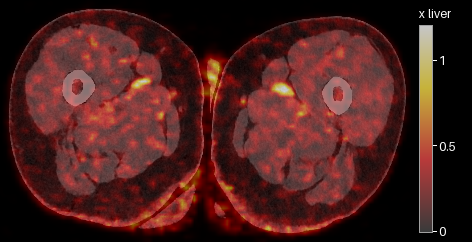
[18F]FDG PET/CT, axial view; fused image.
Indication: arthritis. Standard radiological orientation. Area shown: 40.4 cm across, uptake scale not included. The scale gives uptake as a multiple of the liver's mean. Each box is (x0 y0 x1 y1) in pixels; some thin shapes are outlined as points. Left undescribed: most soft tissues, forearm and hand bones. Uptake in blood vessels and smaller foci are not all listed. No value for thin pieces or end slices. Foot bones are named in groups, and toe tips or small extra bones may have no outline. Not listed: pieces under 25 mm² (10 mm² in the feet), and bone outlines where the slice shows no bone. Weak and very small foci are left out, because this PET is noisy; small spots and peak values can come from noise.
Thighs.
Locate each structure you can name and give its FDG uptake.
Structures:
Left femur: (322 76 353 113); about 0.2 x liver
Right femur: (62 68 95 105); about 0.2 x liver
A focus of increased uptake lies in the left thigh, at (273 84 292 93); peak above the display maximum of 1.2 x liver. Blood vessels and other physiologic uptake can look like this, as can disease.